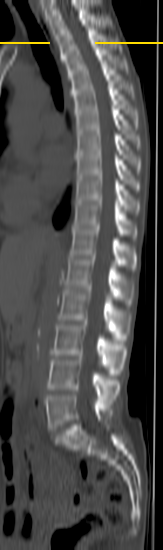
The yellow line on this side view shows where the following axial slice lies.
The slice is at T3.
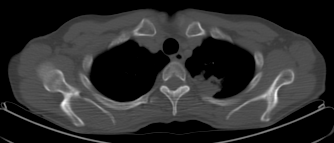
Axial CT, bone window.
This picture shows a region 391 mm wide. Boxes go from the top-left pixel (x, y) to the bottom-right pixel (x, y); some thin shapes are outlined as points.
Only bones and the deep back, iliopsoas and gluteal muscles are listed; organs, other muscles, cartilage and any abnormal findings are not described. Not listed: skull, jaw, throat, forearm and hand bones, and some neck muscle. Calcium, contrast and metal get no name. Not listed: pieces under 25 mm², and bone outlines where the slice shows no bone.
Labeled structures:
- T3 vertebra: (162, 62) to (185, 80) and outline (162, 86) (172, 91) (183, 86) (189, 88) (176, 101) (175, 114) (172, 112) (171, 101) (160, 90)
- Left 1st rib: (211, 29) to (231, 41)
- Left 2nd rib: (255, 52) to (262, 67)
- Left 3rd rib: (248, 73) to (260, 90)
- Left 4th rib: (205, 97) to (231, 105)
- Right 1st rib: (110, 34) to (127, 46)
- Right 2nd rib: (83, 57) to (90, 70)
- Right 3rd rib: (81, 74) to (90, 88)
- Right 4th rib: (97, 95) to (147, 109)
- Left clavicle: (185, 20) to (206, 36)
- Right clavicle: (130, 19) to (155, 35)
- Right humerus: (36, 63) to (62, 84)
- Left scapula: outline (284, 68) (291, 68) (295, 72) (295, 78) (278, 89) (278, 103) (269, 119) (261, 119) (266, 108) (266, 102) (262, 99) (250, 101) (229, 115) (244, 102) (259, 95)
- Right scapula: outline (62, 74) (69, 84) (81, 89) (79, 97) (72, 101) (71, 108) (83, 124) (75, 124) (60, 109) (63, 96) (59, 92) (49, 91) (44, 86) (55, 82) and (90, 101) to (112, 119)
- Left deep back muscles: (179, 95) to (201, 112)
- Right deep back muscles: (147, 96) to (170, 113)